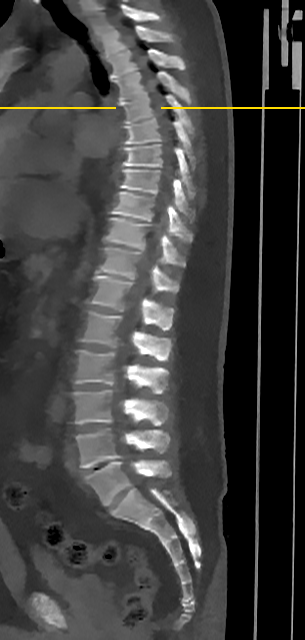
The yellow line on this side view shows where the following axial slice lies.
The line runs through the body of T5.
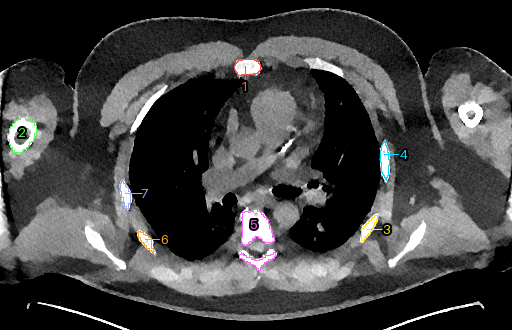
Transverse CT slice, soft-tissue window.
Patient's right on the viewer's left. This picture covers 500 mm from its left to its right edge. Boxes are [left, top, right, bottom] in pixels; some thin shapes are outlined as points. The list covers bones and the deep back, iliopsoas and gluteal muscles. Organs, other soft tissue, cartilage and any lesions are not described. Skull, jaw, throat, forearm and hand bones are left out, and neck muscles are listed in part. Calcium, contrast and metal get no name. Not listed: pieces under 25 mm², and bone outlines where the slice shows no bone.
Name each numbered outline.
1: sternum
2: right humerus
3: left rib 5
4: left rib 4
5: T5
6: right rib 5
7: right rib 4
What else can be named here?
Part of T6: [267, 249, 274, 254]
Left rib 3: [313, 59, 341, 74]
Right rib 3: [132, 86, 166, 131]
Left humerus: [459, 102, 483, 127]
Left scapula: outline 422,223 426,226 426,230 421,241 391,265 390,260 404,250 413,232
Right scapula: outline 87,226 99,234 106,250 113,257 125,263 125,267 118,267 103,251 90,244 86,236
Left paraspinal muscles: [264, 260, 300, 283]
Right paraspinal muscles: [212, 261, 254, 287]